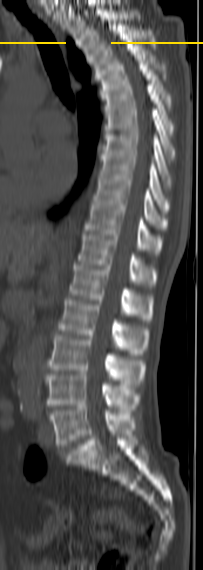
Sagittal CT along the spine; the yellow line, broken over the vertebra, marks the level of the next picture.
Level: T3.
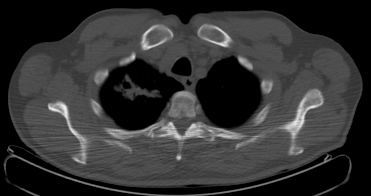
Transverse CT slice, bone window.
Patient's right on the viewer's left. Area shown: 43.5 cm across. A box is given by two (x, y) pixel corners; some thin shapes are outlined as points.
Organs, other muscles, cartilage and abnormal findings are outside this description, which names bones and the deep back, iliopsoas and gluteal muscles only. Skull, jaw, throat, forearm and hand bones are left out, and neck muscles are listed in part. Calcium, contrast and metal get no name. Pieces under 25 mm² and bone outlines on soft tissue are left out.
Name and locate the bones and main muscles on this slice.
Part of T2 at (176, 91)-(193, 98). T3 vertebra at (168, 97)-(194, 117). The part of T4 is at (184, 123)-(213, 141) and (151, 122)-(178, 137). Left 1st rib: (238, 56)-(251, 69). Left 2nd rib: (262, 79)-(272, 93). Left 3rd rib at (254, 105)-(269, 125) and (196, 105)-(200, 112). Left 4th rib: (201, 124)-(241, 138). The right 1st rib is at (120, 53)-(134, 65). The right 2nd rib is at (94, 70)-(107, 84). The right 3rd rib is at (91, 100)-(100, 115). Right 4th rib: outline (161, 120) (165, 120) (165, 123) (147, 135) (139, 134) (121, 138) (106, 130) (107, 128) (123, 131) (141, 130). Left clavicle: (198, 24)-(233, 47). Right clavicle at (139, 25)-(172, 50). The left scapula is at outline (312, 88) (321, 92) (324, 101) (305, 115) (304, 126) (297, 137) (301, 152) (289, 153) (291, 140) (285, 132) (269, 133) (244, 143) (265, 130) (289, 121) (303, 95). Right scapula at outline (56, 100) (66, 103) (73, 126) (82, 134) (105, 134) (121, 143) (130, 153) (100, 140) (89, 144) (84, 163) (75, 160) (73, 157) (79, 149) (77, 139) (68, 129) (65, 119) (48, 109) (48, 103). Left deep back muscles: (185, 138)-(213, 161). Right deep back muscles at (147, 137)-(175, 162).